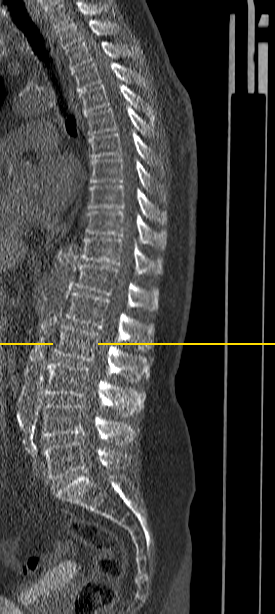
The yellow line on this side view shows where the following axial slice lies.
The line crosses the L2 vertebral body.
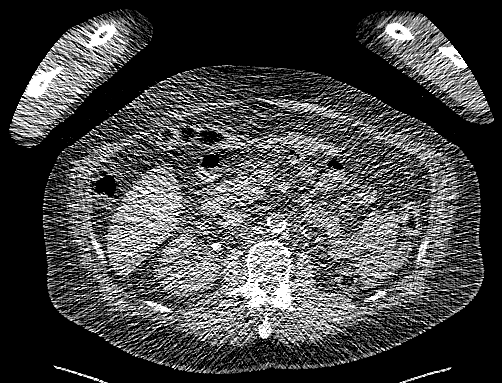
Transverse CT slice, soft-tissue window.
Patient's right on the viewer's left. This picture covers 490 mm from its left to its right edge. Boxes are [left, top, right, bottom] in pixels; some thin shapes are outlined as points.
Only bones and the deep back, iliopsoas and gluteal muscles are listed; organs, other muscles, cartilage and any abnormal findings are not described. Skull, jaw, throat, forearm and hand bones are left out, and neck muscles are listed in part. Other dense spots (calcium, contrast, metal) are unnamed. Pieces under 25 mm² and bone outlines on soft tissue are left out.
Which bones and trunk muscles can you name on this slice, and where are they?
On this slice:
- Part of L1: [259, 318, 270, 336] and [273, 297, 281, 307] and [254, 296, 262, 306]
- L2 vertebra: [231, 240, 291, 309]
- Left 11th rib: [419, 241, 426, 254]
- Left 12th rib: [370, 291, 383, 300]
- Right 11th rib: [93, 241, 101, 253]
- Right 12th rib: [148, 302, 167, 311]
- Left deep back muscles: [276, 299, 344, 341]
- Right deep back muscles: [191, 299, 258, 343]
- Left psoas: [296, 254, 313, 287]
- Right psoas: [222, 253, 241, 286]